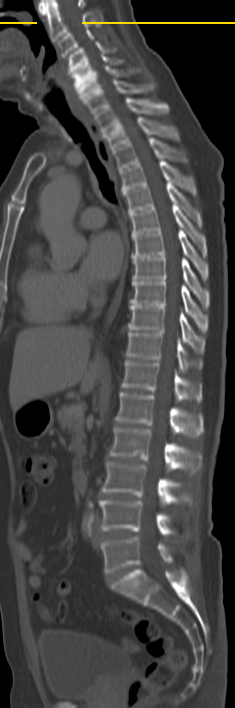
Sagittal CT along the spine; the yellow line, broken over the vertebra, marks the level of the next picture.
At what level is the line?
Level: C2.
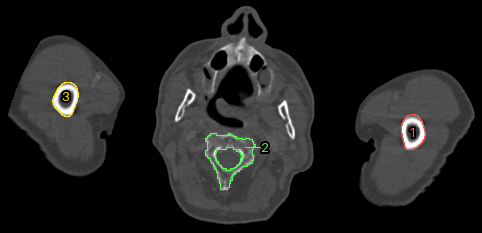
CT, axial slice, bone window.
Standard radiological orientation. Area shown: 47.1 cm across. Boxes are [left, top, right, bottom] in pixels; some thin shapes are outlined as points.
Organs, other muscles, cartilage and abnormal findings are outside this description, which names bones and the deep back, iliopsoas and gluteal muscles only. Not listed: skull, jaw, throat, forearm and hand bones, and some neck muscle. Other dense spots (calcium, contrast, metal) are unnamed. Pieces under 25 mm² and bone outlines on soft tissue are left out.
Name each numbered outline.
1: left humerus
2: C2 vertebra
3: right humerus